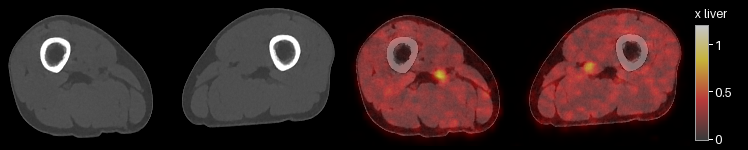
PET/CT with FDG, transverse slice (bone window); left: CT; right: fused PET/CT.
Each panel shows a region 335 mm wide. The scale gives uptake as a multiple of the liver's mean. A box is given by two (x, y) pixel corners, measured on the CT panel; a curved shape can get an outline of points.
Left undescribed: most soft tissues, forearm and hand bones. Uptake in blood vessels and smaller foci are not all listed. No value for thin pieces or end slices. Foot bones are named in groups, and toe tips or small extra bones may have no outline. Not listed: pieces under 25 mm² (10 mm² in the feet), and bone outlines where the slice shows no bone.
Thigh level.
Left femur, (270, 32)-(301, 71), mean uptake 0.1 times the liver's. The right femur is at (39, 35)-(70, 73), mean uptake 0.1 times the liver's.